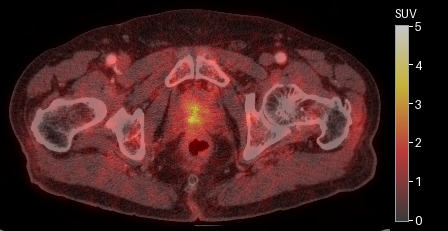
PET/CT with FDG, transverse slice; PET fused with CT.
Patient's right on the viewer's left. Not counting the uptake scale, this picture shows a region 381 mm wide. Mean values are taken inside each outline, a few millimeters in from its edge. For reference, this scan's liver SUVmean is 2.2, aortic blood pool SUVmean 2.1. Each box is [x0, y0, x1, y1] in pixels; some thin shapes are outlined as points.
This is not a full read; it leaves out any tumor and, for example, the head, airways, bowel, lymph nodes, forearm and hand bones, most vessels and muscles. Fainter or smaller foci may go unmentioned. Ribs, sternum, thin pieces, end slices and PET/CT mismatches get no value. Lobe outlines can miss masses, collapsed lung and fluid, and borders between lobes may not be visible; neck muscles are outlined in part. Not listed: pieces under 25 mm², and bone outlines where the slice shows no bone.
Pelvic level.
The left femoral artery is at [274, 52, 286, 63]. Right femoral artery at [106, 55, 115, 65]. The left femoral vein is at [259, 53, 273, 65]. The right femoral vein is at [119, 55, 129, 66]. The left gluteus maximus is at [211, 149, 350, 205], SUVmean about 0.8. Right gluteus maximus [40, 155, 172, 206]: SUVmean about 0.7. Left iliopsoas, [285, 61, 319, 88], SUVmean about 0.8. The right iliopsoas is at [74, 72, 105, 91], SUVmean about 0.8. Left acetabulum and ischium [243, 93, 289, 160]: SUVmean about 0.9. The left pubic bone is at [196, 53, 229, 86], SUVmean about 1.2. Right ischium [111, 109, 144, 160]: SUVmean about 1.1. The right pubic bone is at [165, 55, 193, 86], SUVmean about 1.3. Coccyx or lowest sacrum: [188, 181, 195, 189]. Left femur, [261, 82, 351, 148], SUVmean about 0.6. The right femur is at [31, 96, 108, 151] and [105, 116, 112, 127], SUVmean about 0.6.